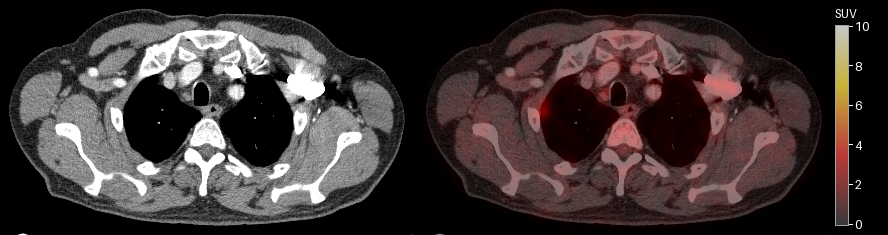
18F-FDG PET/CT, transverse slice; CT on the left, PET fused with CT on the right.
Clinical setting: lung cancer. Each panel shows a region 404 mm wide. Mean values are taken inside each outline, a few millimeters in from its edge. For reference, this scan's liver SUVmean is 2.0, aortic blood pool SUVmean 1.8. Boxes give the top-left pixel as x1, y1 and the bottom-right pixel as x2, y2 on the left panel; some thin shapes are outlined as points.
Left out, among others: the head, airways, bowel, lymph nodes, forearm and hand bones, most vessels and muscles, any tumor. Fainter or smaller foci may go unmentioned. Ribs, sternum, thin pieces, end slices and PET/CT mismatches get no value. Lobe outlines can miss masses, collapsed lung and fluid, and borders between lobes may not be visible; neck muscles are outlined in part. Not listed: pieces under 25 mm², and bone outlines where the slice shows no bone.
The slice passes through the chest.
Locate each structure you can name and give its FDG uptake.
[{"structure": "left upper lobe", "location": "x1=221 y1=76 x2=292 y2=165", "uptake": "SUVmean 0.6, well below the liver"}, {"structure": "right upper lobe", "location": "x1=124 y1=77 x2=200 y2=161", "uptake": "SUVmean 0.5, well below the liver"}, {"structure": "left deep back muscles", "location": "x1=210 y1=166 x2=238 y2=192", "uptake": "SUVmean 0.7"}, {"structure": "right deep back muscles", "location": "x1=168 y1=165 x2=200 y2=192", "uptake": "SUVmean 0.6"}, {"structure": "left clavicle", "location": "x1=219 y1=50 x2=241 y2=65"}, {"structure": "right clavicle", "location": "x1=177 y1=47 x2=195 y2=60"}, {"structure": "left scapula", "location": "outline 344,132 358,132 360,139 344,147 324,175 318,187 322,200 313,202 300,188 273,199 274,188 283,189 294,184 306,186 314,182 333,160 338,138", "uptake": "SUVmean 1.2"}, {"structure": "right scapula", "location": "outline 59,123 71,123 78,128 84,154 101,173 128,174 144,185 143,193 140,194 126,177 114,178 112,175 102,183 97,194 88,192 86,187 93,181 93,174 75,143 56,132", "uptake": "SUVmean 1.2"}, {"structure": "sternum", "location": "x1=180 y1=30 x2=236 y2=49"}, {"structure": "vertebrae (parts of two levels)", "location": "x1=192 y1=119 x2=224 y2=147 and x1=187 y1=149 x2=200 y2=156 and x1=213 y1=152 x2=223 y2=158 and outline 187,154 200,157 204,162 223,157 220,162 209,169 206,177 206,192 203,195 199,193 199,186 202,184 201,168 191,159 188,161 185,158 and x1=227 y1=165 x2=238 y2=173", "uptake": "SUVmean 2.4"}, {"structure": "right ribs", "location": "x1=139 y1=43 x2=169 y2=79 and x1=111 y1=109 x2=121 y2=130 and x1=139 y1=162 x2=158 y2=173"}, {"structure": "left ribs", "location": "x1=245 y1=43 x2=267 y2=75 and x1=293 y1=112 x2=306 y2=133 and x1=228 y1=156 x2=248 y2=173 and x1=268 y1=165 x2=287 y2=178"}]
A focus of increased uptake lies in the right lung field, in or next to the right upper lobe, at x1=122 y1=105 x2=129 y2=115; peak SUV 3.5 in this picture.